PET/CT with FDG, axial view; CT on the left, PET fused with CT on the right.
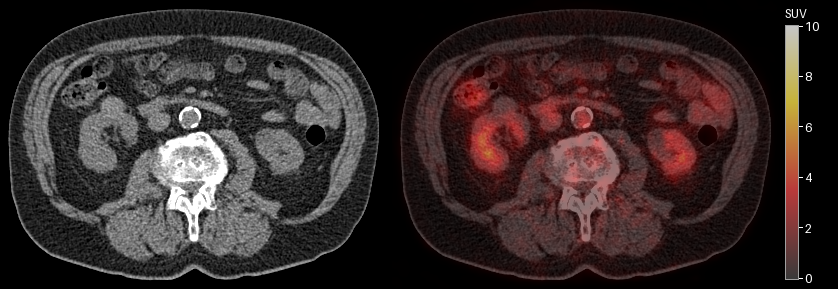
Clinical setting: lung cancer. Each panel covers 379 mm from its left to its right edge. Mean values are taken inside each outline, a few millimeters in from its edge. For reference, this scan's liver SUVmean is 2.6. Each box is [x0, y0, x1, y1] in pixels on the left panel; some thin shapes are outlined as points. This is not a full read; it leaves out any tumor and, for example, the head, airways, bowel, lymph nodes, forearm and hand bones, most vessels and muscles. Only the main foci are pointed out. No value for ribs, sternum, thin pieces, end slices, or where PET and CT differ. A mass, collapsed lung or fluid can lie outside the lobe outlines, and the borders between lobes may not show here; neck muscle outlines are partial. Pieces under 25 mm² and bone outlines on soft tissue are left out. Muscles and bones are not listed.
The slice passes through the abdomen.
Left kidney [256, 129, 303, 172]: SUVmean 2.6, similar to the liver. The right kidney is at [79, 110, 136, 171], SUVmean 3.1, above the liver. Aorta [179, 106, 199, 126]: SUVmean 2.4, similar to the liver. The inferior vena cava is at [148, 112, 170, 131], SUVmean 2.2, below the liver.
Increased uptake in or close to the left kidney lies at [287, 154, 292, 161]; peak SUV 4.4 in this picture. Increased uptake in or close to the right kidney lies at [86, 132, 102, 159]; peak SUV 5.4 in this picture.